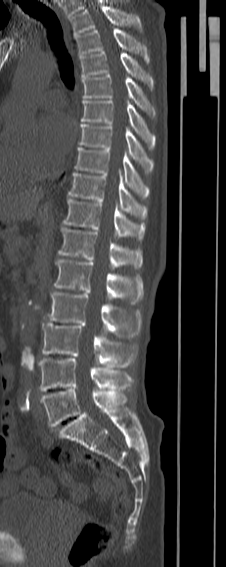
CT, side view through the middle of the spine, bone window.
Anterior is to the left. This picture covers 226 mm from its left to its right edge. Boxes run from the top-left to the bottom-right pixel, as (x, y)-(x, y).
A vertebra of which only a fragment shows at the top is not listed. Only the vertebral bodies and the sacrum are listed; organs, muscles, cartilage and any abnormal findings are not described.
Vertebral levels from the top down:
T2: (61, 0)-(81, 13) (only partly shown)
T3: (72, 12)-(92, 32)
T4: (76, 33)-(101, 53)
T5: (81, 54)-(107, 75)
T6: (83, 77)-(112, 97)
T7: (83, 101)-(112, 123)
T8: (81, 126)-(112, 147)
T9: (77, 150)-(109, 172)
T10: (71, 173)-(105, 198)
T11: (67, 201)-(101, 226)
T12: (61, 230)-(96, 258)
L1: (56, 260)-(92, 290)
L2: (50, 293)-(88, 322)
L3: (42, 323)-(80, 355)
L4: (41, 358)-(75, 388)
L5: (42, 390)-(78, 424)
Sacrum and coccyx: (59, 410)-(150, 550)